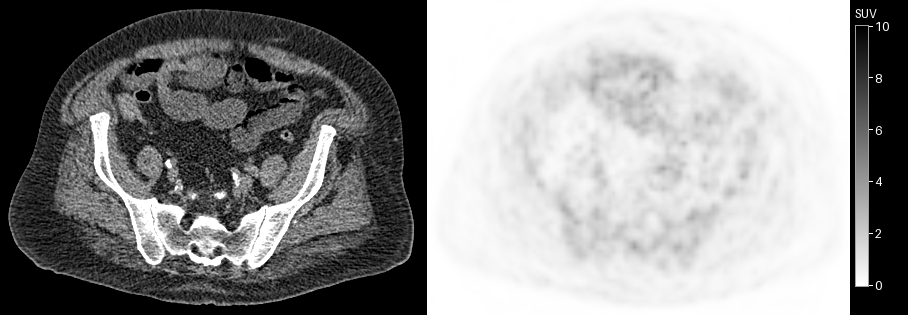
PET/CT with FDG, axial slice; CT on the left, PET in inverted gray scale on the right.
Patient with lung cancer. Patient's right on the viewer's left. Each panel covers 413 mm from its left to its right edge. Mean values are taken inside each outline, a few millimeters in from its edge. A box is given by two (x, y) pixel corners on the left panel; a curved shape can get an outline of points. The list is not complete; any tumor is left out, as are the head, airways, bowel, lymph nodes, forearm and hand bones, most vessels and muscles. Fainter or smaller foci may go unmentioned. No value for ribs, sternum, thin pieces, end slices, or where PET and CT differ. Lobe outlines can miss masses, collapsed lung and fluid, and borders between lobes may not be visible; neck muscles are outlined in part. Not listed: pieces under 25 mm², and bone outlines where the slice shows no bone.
The slice passes through the pelvis.
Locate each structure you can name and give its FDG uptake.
Left iliac artery at (246, 166)-(258, 175). Right iliac artery: (165, 158)-(176, 166). Left iliac vein at (239, 175)-(253, 191). Right iliac vein: (166, 167)-(178, 182). Left deep back muscles (217, 266)-(238, 280): SUVmean 0.6. Right deep back muscles (171, 258)-(196, 276): SUVmean 0.7. Left gluteus maximus, (263, 238)-(355, 279), SUVmean 0.7. Right gluteus maximus (80, 230)-(139, 268): SUVmean 0.6. Left gluteus medius (286, 160)-(368, 243): SUVmean 0.7. Right gluteus medius, (54, 158)-(131, 237), SUVmean 0.6. Left gluteus minimus outline (334, 140) (342, 150) (342, 166) (335, 188) (321, 203) (302, 211) (322, 185) (326, 156): SUVmean 0.9. Right gluteus minimus (80, 136)-(108, 191): SUVmean 0.9. Left iliopsoas (260, 129)-(321, 202): SUVmean 1.0. Right iliopsoas, (108, 138)-(162, 195), SUVmean 0.8. Left ilium, outline (322, 126) (333, 127) (335, 134) (325, 156) (321, 185) (293, 213) (270, 256) (252, 268) (248, 258) (265, 219) (263, 212) (266, 207) (285, 203) (299, 191) (319, 152), SUVmean 1.8. The right ilium is at outline (100, 112) (108, 113) (107, 152) (111, 172) (126, 192) (140, 200) (153, 201) (151, 223) (162, 247) (158, 263) (149, 263) (137, 248) (125, 201) (95, 169) (94, 133) (89, 118), SUVmean 1.8. Sacrum (152, 203)-(262, 265): SUVmean 1.7.